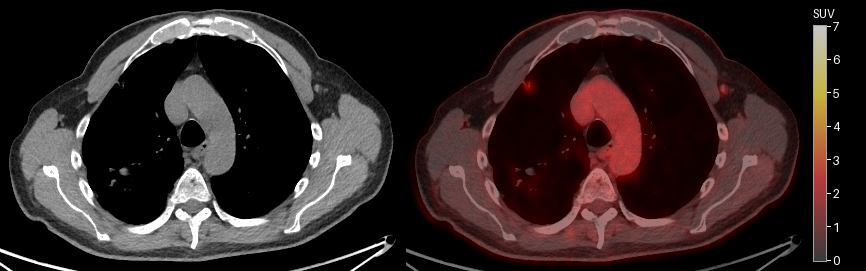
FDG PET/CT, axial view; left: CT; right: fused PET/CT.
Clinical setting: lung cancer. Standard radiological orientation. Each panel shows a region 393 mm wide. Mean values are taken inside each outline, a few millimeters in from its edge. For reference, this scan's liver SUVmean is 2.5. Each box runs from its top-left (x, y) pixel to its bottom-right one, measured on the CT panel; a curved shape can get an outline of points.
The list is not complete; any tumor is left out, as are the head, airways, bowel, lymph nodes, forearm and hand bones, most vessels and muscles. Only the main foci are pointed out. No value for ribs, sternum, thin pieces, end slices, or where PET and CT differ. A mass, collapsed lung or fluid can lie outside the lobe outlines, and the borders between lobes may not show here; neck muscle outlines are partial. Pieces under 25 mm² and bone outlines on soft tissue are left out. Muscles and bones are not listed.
Thoracic level.
[{"structure": "left lower lobe", "location": "(211, 170) to (299, 217)", "uptake": "SUVmean 0.5, well below the liver"}, {"structure": "right lower lobe", "location": "(113, 195) to (164, 223)"}, {"structure": "left upper lobe", "location": "(197, 36) to (312, 174)", "uptake": "SUVmean 0.4, well below the liver"}, {"structure": "right upper lobe", "location": "(83, 38) to (195, 212)", "uptake": "SUVmean 0.4, well below the liver"}, {"structure": "aorta", "location": "(183, 76) to (235, 174)", "uptake": "SUVmean 2.2, similar to the liver"}]